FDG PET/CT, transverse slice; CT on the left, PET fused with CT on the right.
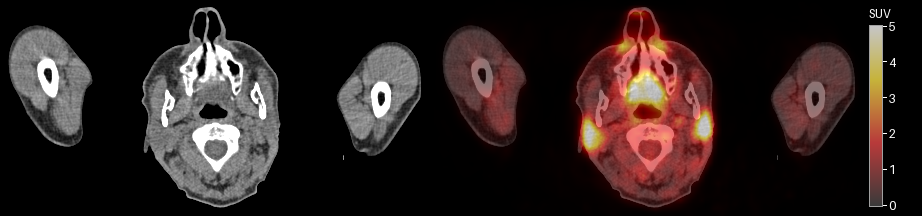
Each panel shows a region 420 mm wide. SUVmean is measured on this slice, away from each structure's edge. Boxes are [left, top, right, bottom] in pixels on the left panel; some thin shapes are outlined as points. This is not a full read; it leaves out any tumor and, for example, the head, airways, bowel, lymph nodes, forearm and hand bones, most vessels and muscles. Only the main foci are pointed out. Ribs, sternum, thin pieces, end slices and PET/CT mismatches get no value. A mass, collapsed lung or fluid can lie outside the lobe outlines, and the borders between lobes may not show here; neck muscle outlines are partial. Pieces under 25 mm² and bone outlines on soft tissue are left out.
Level of the upper cervical spine.
Left humerus [371, 81, 390, 117]: SUVmean 0.3. Right humerus, [38, 57, 58, 97], SUVmean 0.4. Cervical vertebra [193, 124, 238, 171]: SUVmean 1.9.
A focus of increased uptake lies at the level of the upper neck, far left of the midline, at [259, 110, 278, 140]; peak above SUV 5, the top of the scale. Focal uptake at the level of the upper neck, near the midline, in front of the spine, at [190, 70, 233, 111]: peak above SUV 5, the top of the scale. There is a focus of increased uptake at the level of the upper neck, far right of the midline (peak above SUV 5, the top of the scale), at [148, 118, 169, 150]. There is a focus of increased uptake at the level of the upper neck, over 4 cm in front of the spine (peak SUV 3.7 in this picture), at [184, 40, 197, 52]. There is a focus of increased uptake at the level of the upper neck, over 4 cm in front of the spine, near the midline (peak SUV 3.5 in this picture), at [217, 38, 231, 52]. There is a focus of increased uptake at the level of the upper neck, right of the midline, next to the spine (peak SUV 2.7 in this picture), at [199, 116, 205, 122].